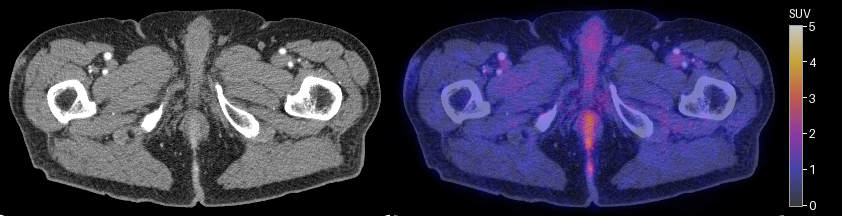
PET/CT with FDG, axial slice; left: CT; right: fused PET/CT.
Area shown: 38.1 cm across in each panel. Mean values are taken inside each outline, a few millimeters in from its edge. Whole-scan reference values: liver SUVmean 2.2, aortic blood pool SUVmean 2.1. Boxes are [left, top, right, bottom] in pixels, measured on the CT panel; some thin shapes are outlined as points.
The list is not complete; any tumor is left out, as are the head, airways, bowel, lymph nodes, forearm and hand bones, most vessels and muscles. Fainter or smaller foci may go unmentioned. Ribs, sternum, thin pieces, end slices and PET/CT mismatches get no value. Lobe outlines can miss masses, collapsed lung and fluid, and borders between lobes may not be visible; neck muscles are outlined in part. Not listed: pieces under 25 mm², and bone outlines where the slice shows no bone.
The slice passes through the pelvis.
On this slice:
Left gluteus maximus: [222, 135, 338, 188]; SUVmean about 0.8
Right gluteus maximus: [53, 138, 169, 186]; SUVmean about 0.8
Left inferior pubic (ischiopubic) ramus and ischium: outline 216,82 232,106 254,116 258,122 254,137 245,137 225,117 216,94; SUVmean about 0.9
Right ischium: [141, 104, 161, 131]
Left femur: [285, 76, 341, 120]; SUVmean about 0.8
Right femur: [47, 79, 95, 123]; SUVmean about 0.8